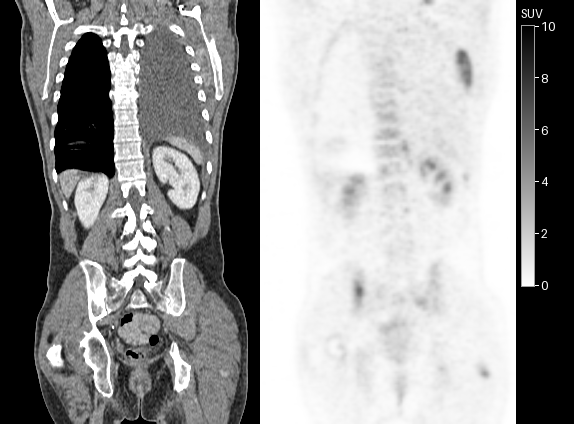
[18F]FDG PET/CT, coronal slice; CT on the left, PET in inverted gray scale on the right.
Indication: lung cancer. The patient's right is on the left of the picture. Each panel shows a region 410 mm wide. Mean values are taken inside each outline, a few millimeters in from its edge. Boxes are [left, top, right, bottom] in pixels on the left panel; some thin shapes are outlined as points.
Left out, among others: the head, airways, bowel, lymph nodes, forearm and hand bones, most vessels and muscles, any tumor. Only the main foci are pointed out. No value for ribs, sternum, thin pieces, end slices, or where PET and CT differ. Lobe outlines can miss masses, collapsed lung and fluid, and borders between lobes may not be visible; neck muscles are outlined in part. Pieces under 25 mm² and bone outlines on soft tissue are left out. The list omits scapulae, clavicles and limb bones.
The plane lies in the back part of the trunk.
Outlined structures:
Left kidney: [151, 146, 199, 209]; SUVmean 2.0
Right kidney: [74, 174, 108, 228]; SUVmean 2.1
Liver: [59, 169, 80, 198]; SUVmean 1.2
Right lower lobe: [54, 56, 114, 173]; SUVmean 0.4
Right upper lobe: [62, 32, 106, 82]; SUVmean 0.5
Spleen: outline 165,137 179,137 193,144 199,150 202,162 198,164 185,149 172,145 165,140; SUVmean 1.4
Left deep back muscles: [157, 233, 175, 260] and [127, 0, 143, 25]; SUVmean 0.7
Right deep back muscles: [101, 0, 120, 29] and [108, 235, 127, 265]; SUVmean 0.8
Left gluteus maximus: [196, 293, 238, 423]; SUVmean 0.6
Right gluteus maximus: [53, 375, 85, 412] and [46, 313, 52, 325]; SUVmean 0.5
Left gluteus medius: [183, 263, 205, 316]; SUVmean 0.6
Right gluteus medius: [48, 266, 85, 342]; SUVmean 0.5
Right gluteus minimus: [74, 336, 79, 340]
Left psoas: [147, 169, 167, 215]; SUVmean 0.7
Right psoas: [107, 178, 118, 211]; SUVmean 0.7
Left hip bone: [166, 257, 185, 314] and [170, 341, 189, 391]; SUVmean 1.4
Right hip bone: [79, 259, 112, 397]; SUVmean 1.1 away from the focus
Sacrum: [104, 278, 131, 312] and [144, 280, 168, 312] and [129, 291, 148, 307]; SUVmean 1.5
Vertebrae (parts of 17 levels): [121, 4, 125, 12] and [120, 15, 126, 25] and [103, 24, 142, 37] and [127, 36, 133, 52] and [115, 38, 119, 46] and [113, 54, 134, 67] and [113, 69, 132, 82] and [113, 77, 135, 95] and [113, 96, 135, 108] and [113, 111, 137, 125] and [113, 126, 139, 142] and [113, 143, 140, 160] and [115, 161, 145, 179] and [121, 180, 145, 196] and [112, 204, 133, 232] and [141, 204, 152, 217] and [146, 220, 154, 234] and [121, 223, 128, 235] and [164, 227, 169, 230] and [127, 229, 151, 250] and [152, 238, 156, 249] and [122, 244, 126, 249] and [126, 250, 154, 265] and [122, 263, 125, 265] and [125, 265, 154, 279]; SUVmean 1.9
Right ribs: [74, 26, 104, 35] and [103, 39, 111, 46] and [65, 43, 75, 50] and [108, 51, 114, 65] and [60, 58, 66, 67] and [110, 66, 114, 74] and [55, 73, 62, 82] and [54, 92, 59, 100] and [51, 114, 56, 125] and [50, 139, 54, 149] and [53, 169, 56, 181] and [63, 201, 66, 209]
Left ribs: [143, 24, 151, 33] and [171, 26, 183, 37] and [135, 39, 142, 46] and [186, 47, 193, 55] and [133, 51, 138, 61] and [192, 64, 198, 70] and [135, 64, 139, 72] and [194, 77, 201, 83] and [198, 90, 204, 100] and [202, 111, 207, 119] and [206, 133, 211, 143] and [207, 161, 211, 172] and [202, 193, 205, 198]
On PET there is increased uptake at [167, 161, 174, 168] and [185, 186, 189, 190], in or next to the left kidney (brightest of these: peak SUV 4.8 in this picture). Increased uptake in or close to the right kidney lies at [88, 189, 90, 192]; peak SUV 4.1 in this picture.
Increased uptake in the chest, left of the midline covers [195, 49, 212, 87] (peak SUV 5.8 in this picture). A focus of increased uptake lies in the right hip bone, at [95, 285, 101, 295]; peak SUV 5.6 in this picture. A focus of increased uptake lies in the lower neck, left of the midline, at [163, 0, 171, 3]; peak SUV 4.1 in this picture.